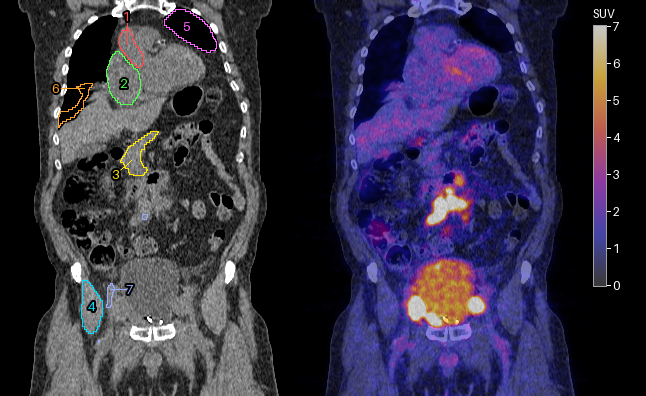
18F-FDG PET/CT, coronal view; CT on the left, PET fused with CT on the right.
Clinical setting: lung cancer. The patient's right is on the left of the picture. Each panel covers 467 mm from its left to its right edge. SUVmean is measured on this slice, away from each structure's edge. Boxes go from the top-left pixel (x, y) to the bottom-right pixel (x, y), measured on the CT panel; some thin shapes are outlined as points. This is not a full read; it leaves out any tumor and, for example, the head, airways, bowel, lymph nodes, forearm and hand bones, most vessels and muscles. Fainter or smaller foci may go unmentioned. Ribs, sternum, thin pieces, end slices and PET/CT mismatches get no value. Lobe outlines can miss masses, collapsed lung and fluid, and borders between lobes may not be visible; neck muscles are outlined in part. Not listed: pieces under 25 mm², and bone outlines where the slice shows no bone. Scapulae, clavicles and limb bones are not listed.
The plane lies in the middle of the trunk.
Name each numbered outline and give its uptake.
1: aorta, mean SUV 2.0
2: right atrium, mean SUV 1.8
3: pancreas, mean SUV 1.6
4: right iliopsoas muscle, mean SUV 1.2
5: upper lobe of the left lung, mean SUV 0.3
6: lower lobe of the right lung
7: right iliac or femoral artery
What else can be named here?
Gallbladder: (76, 143) to (104, 159); mean SUV 1.9
Liver: (59, 90) to (165, 162); mean SUV 1.9
Middle lobe of the right lung: (61, 53) to (108, 110); mean SUV 0.5
Upper lobe of the right lung: (70, 17) to (116, 59); mean SUV 0.5
Stomach with its contents: (170, 86) to (203, 115); mean SUV 0.3
Heart muscle: outline (166, 43) (179, 43) (198, 54) (205, 68) (203, 76) (196, 82) (182, 85) (170, 91) (159, 91) (154, 87) (147, 78) (147, 69) (155, 71) (159, 79) (169, 84) (187, 81) (199, 72) (199, 64) (196, 60) (189, 53) (181, 50) (170, 50) (157, 63) (154, 61) (152, 59) (154, 51); mean SUV 2.1
Left ventricle: (147, 51) to (198, 83); mean SUV 2.4
Right ventricle: (137, 71) to (158, 100); mean SUV 2.0
Left iliac or femoral artery: (185, 285) to (193, 299)
Left iliac or femoral vein: outline (183, 295) (187, 295) (191, 300) (194, 320) (200, 332) (198, 339) (192, 335) (189, 315) (180, 311)
Right iliac or femoral vein: (103, 291) to (116, 342)
Portal or splenic vein: (113, 131) to (118, 136)
Pulmonary artery: (137, 28) to (157, 48); mean SUV 1.7
Left iliopsoas muscle: (200, 265) to (226, 333); mean SUV 1.0
Left pelvic bone: (153, 325) to (174, 341) and (225, 261) to (234, 282); mean SUV 1.2
Right pelvic bone: (130, 327) to (150, 341) and (70, 261) to (80, 282); mean SUV 1.2
Sternum: (127, 0) to (161, 12)
Right ribs: (112, 8) to (118, 16) and (88, 17) to (97, 23) and (74, 30) to (81, 38) and (65, 47) to (70, 57) and (63, 66) to (67, 74) and (61, 84) to (66, 95) and (54, 107) to (59, 117) and (54, 133) to (57, 144) and (56, 160) to (60, 168)
Left ribs: (170, 4) to (174, 10) and (192, 9) to (199, 14) and (210, 24) to (216, 33) and (219, 43) to (224, 52) and (225, 62) to (229, 72) and (230, 81) to (237, 89) and (241, 103) to (245, 112) and (241, 126) to (245, 136) and (239, 154) to (242, 160)
There is increased uptake outside the named organs at (130, 188) to (174, 224), (158, 175) to (166, 185) and (166, 212) to (171, 220) (brightest of these: peak above the display maximum of SUV 7). Uptake is also increased at (110, 261) to (188, 326) (peak above the display maximum of SUV 7).